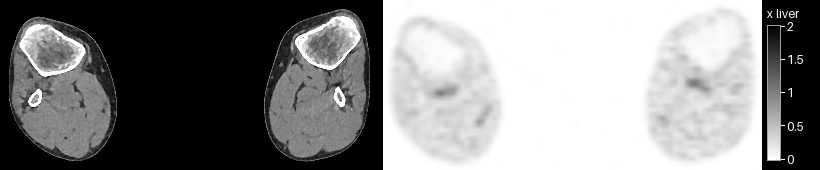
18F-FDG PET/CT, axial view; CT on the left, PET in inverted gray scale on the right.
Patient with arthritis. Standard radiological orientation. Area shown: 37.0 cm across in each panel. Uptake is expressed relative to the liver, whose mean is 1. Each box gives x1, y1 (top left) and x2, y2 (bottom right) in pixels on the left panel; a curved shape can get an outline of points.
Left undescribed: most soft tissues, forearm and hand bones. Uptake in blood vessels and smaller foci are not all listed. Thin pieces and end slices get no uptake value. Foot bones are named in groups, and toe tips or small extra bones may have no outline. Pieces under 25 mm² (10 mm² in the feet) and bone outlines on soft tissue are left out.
The slice passes through the lower legs.
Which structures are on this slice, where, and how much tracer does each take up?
Structures:
Left fibula: x1=334 y1=87 x2=345 y2=106
Right fibula: x1=28 y1=88 x2=41 y2=106
Left tibia: x1=295 y1=16 x2=360 y2=69; mean uptake 0.1 times the liver's
Right tibia: x1=19 y1=24 x2=84 y2=75; mean uptake 0.1 times the liver's